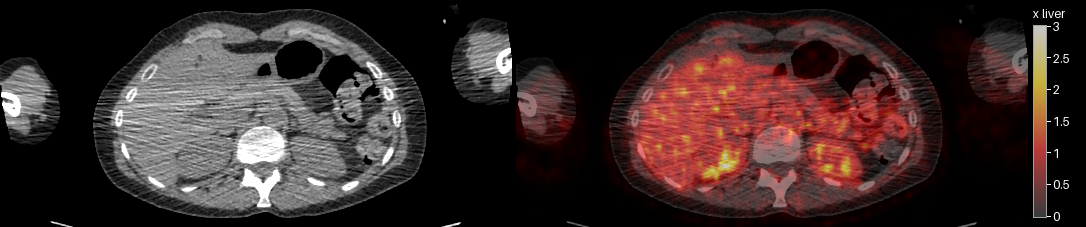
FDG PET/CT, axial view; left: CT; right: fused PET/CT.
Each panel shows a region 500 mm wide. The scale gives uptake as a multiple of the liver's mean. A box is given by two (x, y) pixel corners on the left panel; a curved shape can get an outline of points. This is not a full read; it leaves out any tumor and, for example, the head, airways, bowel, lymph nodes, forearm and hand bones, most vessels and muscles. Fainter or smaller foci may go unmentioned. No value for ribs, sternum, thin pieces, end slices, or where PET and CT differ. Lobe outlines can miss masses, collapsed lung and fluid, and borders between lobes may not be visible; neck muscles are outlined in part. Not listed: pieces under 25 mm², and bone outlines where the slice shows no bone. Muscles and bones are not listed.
The slice passes through the abdomen.
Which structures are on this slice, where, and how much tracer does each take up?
Left adrenal at (292, 122)-(300, 130). The left kidney is at (293, 137)-(343, 176), about 1.3 x liver. Right kidney (178, 137)-(231, 178): about 1.5 x liver. The liver is at (124, 41)-(275, 184), here 1.0 times the whole liver's mean. Pancreas, outline (270, 79) (291, 87) (318, 120) (327, 122) (327, 127) (340, 128) (343, 135) (322, 135) (307, 129) (283, 96) (269, 87) (262, 89) (259, 86), about 0.9 x liver. Spleen at (338, 140)-(355, 156). Stomach with its contents, (258, 39)-(326, 86), about 0.2 x liver. Aorta (264, 105)-(286, 126): about 0.9 x liver. IVC (221, 111)-(246, 133): about 0.9 x liver.
On PET there is increased uptake at (326, 164)-(331, 170), in or next to the left kidney (up to 2.3 x liver). On PET there is increased uptake at (190, 168)-(200, 178) and (203, 152)-(219, 170), in or next to the right kidney (brightest of these: peak above the display maximum of 3 x liver).